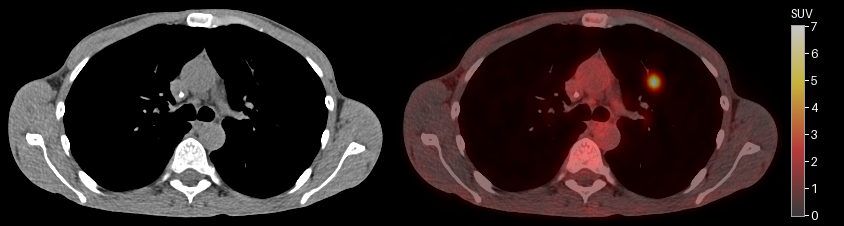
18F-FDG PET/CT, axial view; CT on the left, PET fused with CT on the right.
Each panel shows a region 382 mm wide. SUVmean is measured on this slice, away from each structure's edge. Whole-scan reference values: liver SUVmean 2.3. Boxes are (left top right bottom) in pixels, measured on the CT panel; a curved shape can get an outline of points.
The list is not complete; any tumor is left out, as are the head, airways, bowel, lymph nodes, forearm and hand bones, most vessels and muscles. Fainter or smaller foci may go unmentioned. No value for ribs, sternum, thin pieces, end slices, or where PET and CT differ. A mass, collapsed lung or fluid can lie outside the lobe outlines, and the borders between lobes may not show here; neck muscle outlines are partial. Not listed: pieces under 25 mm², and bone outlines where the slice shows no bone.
The slice passes through the chest.
Structures:
Left lower lobe: (210 131 306 197); SUVmean 0.4, well below the liver
Right lower lobe: outline 186,122 188,130 180,137 157,177 148,183 113,190 93,180 163,141; SUVmean 0.4, well below the liver
Left upper lobe: (206 25 326 166); SUVmean 0.4, well below the liver
Right upper lobe: (64 25 205 178); SUVmean 0.4, well below the liver
Aorta: (183 59 217 92) and (200 124 225 150); SUVmean 1.7, below the liver
Left deep back muscles: (195 190 231 210); SUVmean 0.7
Right deep back muscles: (149 188 185 209); SUVmean 0.8
Left scapula: outline 353,142 363,146 363,150 346,156 335,174 304,202 301,202 307,192 318,187 334,172 348,146
Right scapula: outline 27,134 41,136 48,160 58,173 84,196 84,201 53,171 45,158 43,149 37,144 28,142
Sternum: (187 13 213 26)
Vertebra: (172 137 209 173) and (170 181 209 200); SUVmean 2.2
Right ribs: (70 59 86 80) and (56 102 63 118) and (61 136 69 155) and (80 171 102 193) and (162 171 170 179)
Left ribs: (307 59 322 76) and (326 96 333 109) and (321 131 328 147) and (289 170 309 192) and (209 175 219 183)
A focus of increased uptake lies in the left lung field, in or next to the left upper lobe, at (252 74 265 89); peak above SUV 7, the top of the scale.